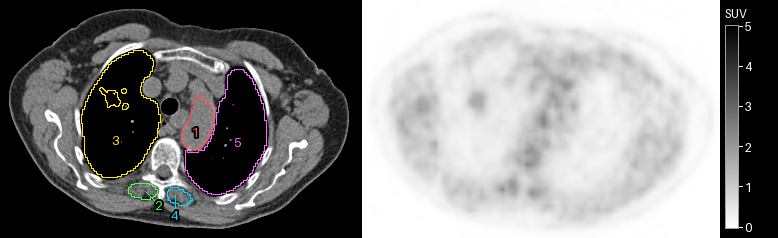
18F-FDG PET/CT, axial slice; CT on the left, PET in inverted gray scale on the right.
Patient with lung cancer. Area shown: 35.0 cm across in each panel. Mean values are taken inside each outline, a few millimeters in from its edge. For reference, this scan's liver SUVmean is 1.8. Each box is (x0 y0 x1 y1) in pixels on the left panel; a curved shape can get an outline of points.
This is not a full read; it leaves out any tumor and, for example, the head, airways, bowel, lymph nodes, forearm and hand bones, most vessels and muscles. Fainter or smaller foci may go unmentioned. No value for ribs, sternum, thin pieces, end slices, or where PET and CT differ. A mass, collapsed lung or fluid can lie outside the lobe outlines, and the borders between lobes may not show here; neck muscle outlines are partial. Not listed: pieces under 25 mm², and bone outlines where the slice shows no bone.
Thoracic level.
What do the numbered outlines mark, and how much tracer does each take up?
1: aorta, SUVmean 1.0, below the liver
2: right deep back muscles, SUVmean 1.5
3: right upper lobe, SUVmean 0.4, well below the liver
4: left deep back muscles, SUVmean 1.4
5: left upper lobe, SUVmean 0.3, well below the liver
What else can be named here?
Left scapula: outline 303,139 306,145 292,150 290,161 283,166 285,172 277,177 273,188 268,189 267,193 260,192 254,198 254,204 237,208 235,206 237,204 247,202 258,190 263,190 272,183 275,173 281,171 282,165 288,159 289,145
Right scapula: outline 47,110 56,114 60,122 61,135 57,141 58,150 64,159 75,167 81,182 88,189 76,185 78,177 74,170 58,155 54,142 59,134 59,129 54,122 46,118
Sternum: (159 47 217 70)
Vertebrae (parts of two levels): (142 138 190 191) and (159 191 163 199); SUVmean 1.6
Right ribs: (102 43 141 69) and (76 110 80 134) and (76 147 83 163) and (85 174 104 186)
Left ribs: (245 63 267 116) and (261 147 270 163) and (247 174 258 188) and (214 194 237 203)